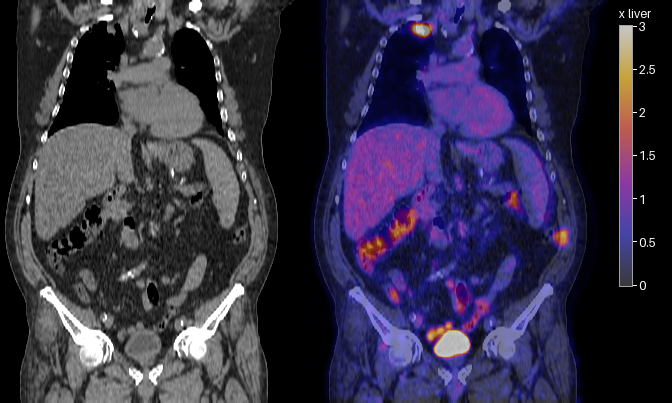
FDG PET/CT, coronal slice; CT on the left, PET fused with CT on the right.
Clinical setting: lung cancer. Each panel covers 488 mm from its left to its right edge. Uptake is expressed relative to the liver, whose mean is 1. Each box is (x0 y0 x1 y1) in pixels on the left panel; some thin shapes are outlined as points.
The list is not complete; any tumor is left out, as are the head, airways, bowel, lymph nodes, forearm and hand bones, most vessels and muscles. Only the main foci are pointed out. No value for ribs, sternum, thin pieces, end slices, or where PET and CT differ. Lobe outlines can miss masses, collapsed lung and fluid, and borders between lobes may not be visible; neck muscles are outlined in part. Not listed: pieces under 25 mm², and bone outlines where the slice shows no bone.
The plane lies in the middle of the trunk.
Anatomy and uptake:
Urinary bladder: (125 331 160 358); peak above 3 times the liver's mean, the top of the scale
Liver: (34 125 119 240); mean uptake on this slice 1.1 times the whole liver's mean
Right lower lobe: (48 91 116 136); mean uptake 0.3 times the liver's
Right middle lobe: (65 75 114 102); mean uptake 0.3 times the liver's
Left upper lobe: (172 28 220 124); mean uptake 0.2 times the liver's
Right upper lobe: (69 22 124 77); mean uptake 0.2 times the liver's
Pancreas: (179 187 198 196) and (120 200 131 211)
Spleen: (192 141 239 221); mean uptake 0.7 times the liver's
Stomach: (152 141 193 171); mean uptake 0.7 times the liver's
Left thyroid lobe: (155 0 165 21); mean uptake 0.4 times the liver's
Right thyroid lobe: (137 0 143 18)
Myocardium: outline 169,84 184,87 185,91 190,91 195,99 198,100 204,118 201,127 195,133 189,133 188,136 158,136 157,133 152,133 153,125 154,128 162,128 163,131 181,131 182,128 189,128 193,124 195,116 191,103 184,99 183,96 178,96 177,93 163,93 164,87 168,87; mean uptake 0.8 times the liver's
Left atrium: (122 87 161 124); mean uptake 0.8 times the liver's
Right atrium: (125 119 130 121)
Left ventricle: (154 94 194 130); mean uptake 0.9 times the liver's
Aorta: (143 41 162 55); mean uptake 0.8 times the liver's
Left external iliac artery: (180 316 186 324)
Right iliac artery: outline 137,266 143,266 141,271 138,272 138,274 133,274 132,277 125,277 124,280 120,280 121,275 127,275 128,272 132,272 133,269 136,269 and (100 312 106 321)
Left external iliac vein: (174 319 182 330)
Right external iliac vein: (105 316 112 327)
Inferior vena cava: (116 119 136 180); mean uptake 0.8 times the liver's
Portal and splenic vein: (173 184 181 190)
Pulmonary artery: (117 59 168 80); mean uptake 0.8 times the liver's
Right gluteus medius: (37 312 48 340)
Left gluteus minimus: (222 300 240 333); mean uptake 0.3 times the liver's
Right gluteus minimus: (45 303 63 343); mean uptake 0.4 times the liver's
Left iliopsoas: outline 227,287 229,296 225,302 222,305 218,305 200,327 188,324 195,315 196,309 202,303 211,300 212,297 217,297 222,291 226,291 and (207 347 222 377); mean uptake 0.3 times the liver's
Right iliopsoas: outline 59,297 64,297 65,300 69,300 74,306 80,306 81,309 89,309 97,319 98,330 89,330 74,315 70,315 68,309 60,302 and (67 362 83 390); mean uptake 0.4 times the liver's
Left ilium and acetabulum: outline 235,284 241,284 242,293 234,297 228,306 226,315 217,322 214,333 210,333 209,336 198,336 187,355 178,355 177,352 174,352 174,344 179,334 182,331 186,331 187,328 198,328 201,331 207,319 220,308 229,294 232,293; mean uptake 0.4 times the liver's
Left pubic bone: (149 366 162 383)
Right ilium and acetabulum: outline 45,287 50,287 58,302 84,328 88,328 89,331 99,331 100,334 105,334 108,337 113,347 109,361 104,361 101,353 94,346 83,346 82,343 76,343 73,340 72,334 63,324 54,303 49,302 45,296 40,296 40,291 44,291; mean uptake 0.6 times the liver's
Right pubic bone: (129 369 142 383)
Left clavicle: (190 0 201 11)
Right clavicle: (101 0 110 5)
Left femur: (189 341 206 358)
Right femur: (80 341 102 365); mean uptake 0.5 times the liver's
Right ribs: (98 16 111 21) and (81 25 88 33) and (71 37 77 46) and (67 53 72 61) and (64 69 68 77) and (59 84 64 96) and (53 106 58 115) and (41 131 46 143) and (34 159 36 168)
Left ribs: (187 22 198 30) and (206 41 211 49) and (214 56 218 65) and (216 72 220 80) and (217 91 222 102) and (221 109 226 121) and (228 131 234 140) and (237 150 241 158) and (242 172 245 180)
A focus of increased uptake lies in the chest, right of the midline, next to the right upper lobe and a right rib, at (101 22 123 36); peak above 3 times the liver's mean, the top of the scale.
There is increased uptake outside the named organs at (246 231 256 243), (84 225 97 236), (57 244 64 255) and (100 219 103 221) (brightest of these: peak uptake 2.6 times the liver's mean). Uptake is also increased at (203 194 205 202) (peak uptake 2.2 times the liver's mean).